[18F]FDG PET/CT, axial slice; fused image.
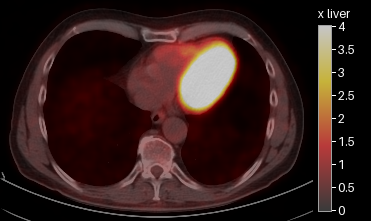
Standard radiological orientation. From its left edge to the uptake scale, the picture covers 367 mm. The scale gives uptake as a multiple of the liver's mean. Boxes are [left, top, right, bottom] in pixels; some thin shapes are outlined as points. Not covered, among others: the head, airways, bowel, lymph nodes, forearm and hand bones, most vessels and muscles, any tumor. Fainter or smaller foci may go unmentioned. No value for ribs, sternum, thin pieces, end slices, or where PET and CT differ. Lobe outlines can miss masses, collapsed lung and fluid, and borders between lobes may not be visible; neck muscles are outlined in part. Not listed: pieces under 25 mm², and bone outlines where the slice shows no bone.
The slice passes through the chest.
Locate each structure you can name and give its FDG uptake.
[{"structure": "left lower lobe", "location": "[182, 89, 268, 184]", "uptake": "mean uptake 0.3 times the liver's"}, {"structure": "right lower lobe", "location": "[44, 76, 150, 185]", "uptake": "mean uptake 0.3 times the liver's"}, {"structure": "right middle lobe", "location": "[47, 31, 139, 89]", "uptake": "mean uptake 0.2 times the liver's"}, {"structure": "left upper lobe", "location": "[227, 38, 268, 93]", "uptake": "mean uptake 0.2 times the liver's"}, {"structure": "myocardium", "location": "outline 214,41 222,41 232,50 235,57 234,74 228,88 213,106 203,111 194,111 187,108 177,97 173,86 189,64", "uptake": "peak over 4 x liver, where the scale ends"}, {"structure": "right atrium", "location": "[127, 67, 169, 107]", "uptake": "mean uptake 0.6 times the liver's"}, {"structure": "left ventricle", "location": "[181, 47, 228, 103]", "uptake": "over 4 x liver, where the scale ends"}, {"structure": "right ventricle", "location": "[147, 41, 211, 88]", "uptake": "mean uptake 1.0 times the liver's"}, {"structure": "aorta", "location": "[163, 117, 187, 142]", "uptake": "mean uptake 0.5 times the liver's"}, {"structure": "inferior vena cava", "location": "[146, 104, 158, 110] and [135, 101, 144, 108]"}, {"structure": "left deep back muscles", "location": "[160, 182, 201, 200]", "uptake": "mean uptake 0.3 times the liver's"}, {"structure": "right deep back muscles", "location": "[118, 182, 152, 199]", "uptake": "mean uptake 0.3 times the liver's"}, {"structure": "sternum", "location": "[143, 31, 176, 42]"}, {"structure": "vertebrae (parts of two levels)", "location": "[141, 138, 173, 177] and [152, 181, 160, 199]"}, {"structure": "right ribs", "location": "[68, 28, 77, 37] and [44, 56, 53, 72] and [39, 87, 45, 104] and [39, 118, 46, 140] and [121, 162, 141, 185] and [53, 165, 81, 191]"}, {"structure": "left ribs", "location": "[245, 35, 255, 45] and [266, 61, 274, 77] and [270, 91, 276, 106] and [266, 119, 273, 138] and [234, 160, 261, 187] and [171, 163, 197, 188]"}]